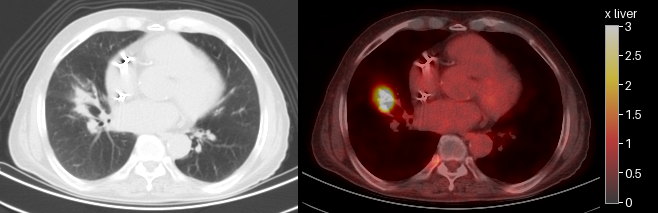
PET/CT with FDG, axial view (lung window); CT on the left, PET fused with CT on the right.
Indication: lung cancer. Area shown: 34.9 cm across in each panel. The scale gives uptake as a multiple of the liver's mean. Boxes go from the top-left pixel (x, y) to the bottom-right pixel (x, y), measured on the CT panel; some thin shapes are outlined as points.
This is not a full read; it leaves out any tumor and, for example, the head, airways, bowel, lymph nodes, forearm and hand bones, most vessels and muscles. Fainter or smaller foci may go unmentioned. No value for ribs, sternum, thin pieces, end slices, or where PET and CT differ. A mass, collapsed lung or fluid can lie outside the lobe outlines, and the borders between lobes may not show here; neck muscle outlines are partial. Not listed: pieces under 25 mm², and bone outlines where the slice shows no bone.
The slice passes through the chest.
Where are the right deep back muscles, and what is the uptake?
At (113, 177) to (145, 192); mean uptake 0.5 times the liver's.
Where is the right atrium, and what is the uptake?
At (106, 58) to (135, 98); mean uptake 0.8 times the liver's.
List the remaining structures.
Left upper lobe: (181, 32) to (259, 135); mean uptake 0.2 times the liver's
Right lower lobe: (45, 95) to (136, 180); mean uptake 0.3 times the liver's
Myocardium: (170, 65) to (218, 118); mean uptake 0.8 times the liver's
Left lower lobe: (174, 122) to (257, 182); mean uptake 0.2 times the liver's
Right middle lobe: (46, 30) to (144, 109); mean uptake 0.3 times the liver's
Right upper lobe: (86, 34) to (95, 41)
Sternum: (149, 24) to (163, 29)
Left ribs: (228, 41) to (256, 74) and (255, 115) to (267, 153) and (164, 157) to (186, 181) and (203, 176) to (238, 192)
Vertebrae (parts of three levels): (137, 136) to (164, 160) and (136, 163) to (144, 170) and (156, 165) to (163, 171) and (136, 171) to (163, 182) and (147, 184) to (150, 189)
Right ventricle: (142, 36) to (199, 77); mean uptake 0.7 times the liver's
Left atrium: (117, 101) to (177, 132); mean uptake 0.9 times the liver's
Aorta: (140, 69) to (163, 99) and (167, 133) to (190, 157); mean uptake 0.8 times the liver's
Left ventricle: (180, 83) to (202, 104) and (167, 84) to (175, 97)
Right ribs: outline (83, 33) (85, 37) (58, 61) (55, 61) (55, 58) (62, 49) and (37, 98) to (45, 135) and outline (132, 156) (135, 157) (136, 162) (127, 175) (123, 178) (110, 180) (112, 176) (127, 164) and outline (53, 158) (68, 174) (83, 182) (89, 188) (80, 189) (62, 178) (50, 162)
Left deep back muscles: (154, 178) to (187, 194); mean uptake 0.4 times the liver's
Focal uptake in the right lung field, in or next to the right middle lobe, at (70, 85) to (93, 112): peak above 3 times the liver's mean, the top of the scale.